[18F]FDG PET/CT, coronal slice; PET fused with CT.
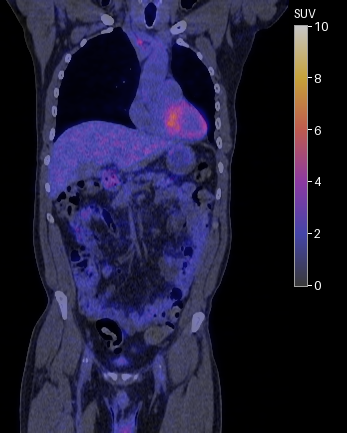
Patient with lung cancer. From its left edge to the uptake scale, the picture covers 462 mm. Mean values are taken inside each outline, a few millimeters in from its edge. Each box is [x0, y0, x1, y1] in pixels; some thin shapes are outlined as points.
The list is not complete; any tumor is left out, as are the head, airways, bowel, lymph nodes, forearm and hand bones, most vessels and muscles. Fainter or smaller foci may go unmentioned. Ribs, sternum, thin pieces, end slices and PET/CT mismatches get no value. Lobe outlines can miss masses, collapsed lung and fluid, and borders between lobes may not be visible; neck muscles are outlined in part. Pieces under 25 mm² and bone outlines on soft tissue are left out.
The plane lies in the middle of the trunk.
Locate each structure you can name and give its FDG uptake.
Outlined structures:
- Urinary bladder: [117, 360, 124, 365]
- Gallbladder: [95, 171, 103, 175]
- Liver: [48, 122, 174, 198]; SUVmean about 2.2
- Left lower lobe: [207, 129, 212, 140]
- Right lower lobe: outline 58,109 78,109 79,111 96,112 97,114 110,116 118,123 104,121 103,119 88,119 75,125 67,126 54,140; SUVmean about 0.3
- Right middle lobe: [58, 94, 133, 126]; SUVmean about 0.4
- Left upper lobe: [172, 45, 214, 130]; SUVmean about 0.4
- Right upper lobe: [59, 28, 138, 96]; SUVmean about 0.3
- Pancreas: [111, 180, 133, 207] and [135, 172, 171, 186]; SUVmean about 1.7
- Stomach: [166, 142, 195, 173]; SUVmean about 1.7
- Left thyroid lobe: [153, 4, 166, 29]; SUVmean about 1.3
- Right thyroid lobe: [134, 2, 145, 29]; SUVmean about 1.3
- Myocardium: [163, 103, 206, 140]; SUVmean about 4.5
- Right atrium: [128, 96, 152, 130]; SUVmean about 1.5
- Left ventricle: [177, 111, 202, 136]; SUVmean about 2.6
- Right ventricle: [145, 114, 176, 138]; SUVmean about 1.8
- Aorta: [141, 51, 167, 110]; SUVmean about 1.8
- Left external iliac or femoral artery: [158, 354, 165, 383]
- Right external iliac or femoral artery: [81, 347, 88, 374]
- Left external iliac or femoral vein: [153, 362, 160, 383]
- Right external iliac or femoral vein: [83, 356, 92, 374]
- Portal and splenic vein: [131, 182, 149, 190] and [114, 159, 116, 162]
- Junction of the right ventricular outflow tract and the main pulmonary artery: [163, 79, 184, 106]; SUVmean about 1.9
- Right gluteus medius: [37, 321, 49, 350]
- Right gluteus minimus: [54, 309, 59, 336]
- Left iliopsoas: [168, 324, 188, 381]; SUVmean about 0.6
- Right iliopsoas: [62, 317, 81, 372]; SUVmean about 0.6
- Left ilium: [192, 311, 204, 331]; SUVmean about 1.1
- Left pubic bone near the pubic tubercle: [122, 373, 136, 380]
- Right ilium: [54, 291, 65, 320]; SUVmean about 1.0
- Right pubic bone near the pubic tubercle: [104, 371, 116, 380]
- Left clavicle: [171, 21, 185, 33]; SUVmean about 1.2
- Right clavicle: [101, 15, 112, 25]; SUVmean about 0.8
- Right ribs: [101, 28, 111, 33] and [81, 39, 85, 46] and [65, 54, 70, 63] and [59, 71, 63, 78] and [54, 88, 58, 96] and [52, 107, 56, 115] and [49, 129, 54, 138] and [45, 156, 48, 164] and [46, 184, 48, 190] and [46, 214, 53, 220]
- Left ribs: [177, 39, 188, 46] and [197, 52, 201, 59] and [208, 67, 212, 74] and [214, 84, 218, 93] and [215, 103, 218, 110] and [215, 118, 220, 128] and [217, 139, 220, 147] and [219, 161, 221, 171] and [217, 189, 220, 198]
There is a focus of increased uptake in the chest, near the midline (peak SUV 4.5 in this picture), at [136, 39, 141, 44].